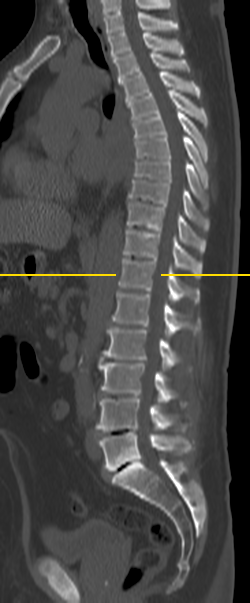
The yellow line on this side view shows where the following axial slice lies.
The slice is at T12.
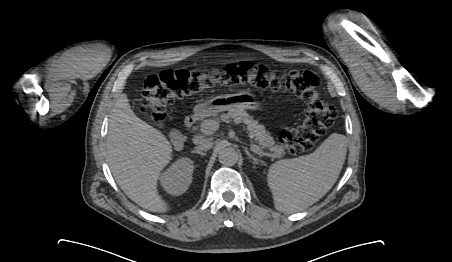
Transverse CT slice, soft-tissue window.
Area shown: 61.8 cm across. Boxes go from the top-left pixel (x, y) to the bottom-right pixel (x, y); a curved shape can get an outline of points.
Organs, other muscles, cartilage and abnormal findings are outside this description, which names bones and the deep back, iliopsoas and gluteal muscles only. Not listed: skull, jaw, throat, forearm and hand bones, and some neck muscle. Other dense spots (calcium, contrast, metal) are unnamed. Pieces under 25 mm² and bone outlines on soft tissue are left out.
[{"structure": "part of T11", "location": "(225, 220) to (231, 226)"}, {"structure": "T12 vertebra", "location": "(210, 168) to (243, 213)"}, {"structure": "right humerus", "location": "(23, 75) to (48, 114)"}, {"structure": "left deep back muscles", "location": "(234, 208) to (281, 235)"}, {"structure": "right deep back muscles", "location": "(172, 212) to (224, 238)"}, {"structure": "right ribs", "location": "(102, 118) to (106, 136) and (103, 164) to (116, 190) and (201, 192) to (213, 208) and (140, 212) to (165, 221)"}, {"structure": "left ribs", "location": "(339, 92) to (344, 95) and (346, 116) to (351, 133) and (337, 169) to (351, 190) and (244, 190) to (250, 200) and (288, 214) to (305, 219)"}]